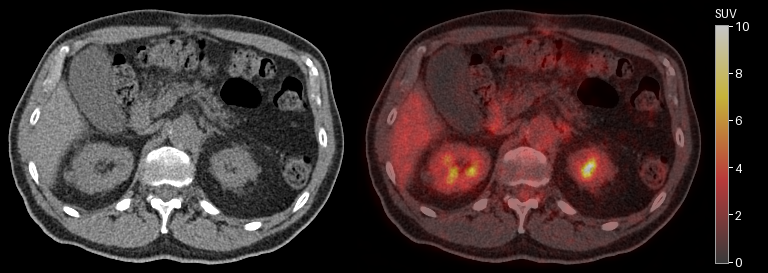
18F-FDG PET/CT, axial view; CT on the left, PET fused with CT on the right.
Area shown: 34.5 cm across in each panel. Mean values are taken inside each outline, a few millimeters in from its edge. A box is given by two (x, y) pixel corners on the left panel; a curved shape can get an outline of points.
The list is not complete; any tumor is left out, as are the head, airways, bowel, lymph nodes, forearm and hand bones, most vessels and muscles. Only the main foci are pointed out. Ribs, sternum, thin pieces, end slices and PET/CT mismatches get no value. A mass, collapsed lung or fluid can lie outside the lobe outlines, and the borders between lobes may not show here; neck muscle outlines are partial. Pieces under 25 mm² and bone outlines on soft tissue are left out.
The slice passes through the abdomen.
Structures:
- Left adrenal gland: (206, 123)-(222, 135)
- Gallbladder: (69, 49)-(117, 127); SUVmean 0.6
- Left kidney: (210, 146)-(259, 187); SUVmean 3.3
- Right kidney: (67, 142)-(133, 193); SUVmean 3.4
- Liver: (33, 82)-(85, 184); SUVmean 2.7
- Pancreas: outline (174, 82) (202, 83) (233, 114) (228, 125) (221, 125) (204, 100) (193, 93) (170, 96) (163, 102) (166, 110) (157, 115) (150, 112) (147, 103) (163, 86); SUVmean 1.2
- Aorta: (167, 117)-(197, 147); SUVmean 2.2
- Inferior vena cava: (140, 125)-(154, 133)
- Portal and splenic vein: (192, 96)-(213, 118) and (164, 96)-(177, 107)
- Left deep back muscles: (172, 210)-(243, 247); SUVmean 0.8
- Right deep back muscles: (78, 210)-(157, 244); SUVmean 0.7
- Vertebrae (parts of two levels): (146, 146)-(188, 164) and outline (152, 199) (159, 199) (164, 203) (170, 200) (179, 200) (179, 207) (174, 207) (166, 216) (166, 232) (161, 232) (163, 216) (150, 204)
- Right ribs: (30, 108)-(39, 122) and (29, 162)-(37, 182) and (117, 199)-(130, 209) and (63, 206)-(77, 216)
- Left ribs: (318, 128)-(325, 145) and (294, 193)-(308, 210) and (200, 201)-(219, 213) and (246, 222)-(260, 229)
Increased uptake in or close to the left kidney lies at (223, 157)-(239, 178); peak above SUV 10, the top of the scale. On PET there is increased uptake at (87, 155)-(93, 164), (89, 166)-(101, 184) and (108, 161)-(120, 176), in or next to the right kidney (highest among them: peak SUV 7.2 in this picture).